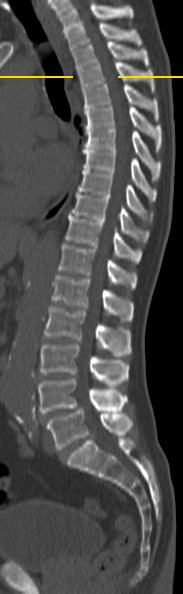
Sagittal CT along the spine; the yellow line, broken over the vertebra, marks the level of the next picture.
Level: T4.
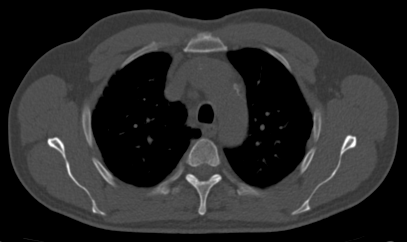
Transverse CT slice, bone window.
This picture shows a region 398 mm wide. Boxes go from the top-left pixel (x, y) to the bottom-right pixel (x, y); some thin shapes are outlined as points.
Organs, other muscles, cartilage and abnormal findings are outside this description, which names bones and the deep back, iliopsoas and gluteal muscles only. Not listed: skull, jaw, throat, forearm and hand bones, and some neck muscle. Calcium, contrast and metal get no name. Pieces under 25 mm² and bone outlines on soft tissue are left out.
Anatomy:
T4 vertebra: (188, 139) to (219, 166) and outline (218, 175) (220, 180) (208, 190) (205, 212) (200, 214) (198, 212) (200, 195) (197, 188) (186, 180) (186, 176) (194, 176) (198, 181) (207, 181) (212, 176)
Left 2nd rib: (266, 48) to (291, 70)
Left 3rd rib: (314, 111) to (320, 141)
Left 4th rib: (300, 148) to (314, 174)
Left 5th rib: (237, 183) to (260, 195)
Right 2nd rib: (121, 45) to (154, 66)
Right 3rd rib: (83, 107) to (91, 146)
Right 4th rib: (94, 159) to (116, 186)
Right 5th rib: (150, 164) to (184, 194)
Sternum: (184, 33) to (225, 52)
Left scapula: outline (347, 135) (354, 136) (356, 144) (342, 154) (333, 176) (313, 193) (310, 207) (292, 213) (332, 173)
Right scapula: outline (52, 137) (62, 141) (72, 175) (88, 191) (103, 214) (92, 210) (87, 193) (69, 176) (62, 155) (47, 142)
Left deep back muscles: (209, 187) to (239, 210)
Right deep back muscles: (166, 187) to (197, 210)